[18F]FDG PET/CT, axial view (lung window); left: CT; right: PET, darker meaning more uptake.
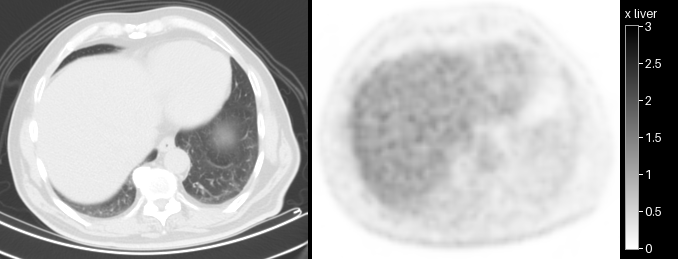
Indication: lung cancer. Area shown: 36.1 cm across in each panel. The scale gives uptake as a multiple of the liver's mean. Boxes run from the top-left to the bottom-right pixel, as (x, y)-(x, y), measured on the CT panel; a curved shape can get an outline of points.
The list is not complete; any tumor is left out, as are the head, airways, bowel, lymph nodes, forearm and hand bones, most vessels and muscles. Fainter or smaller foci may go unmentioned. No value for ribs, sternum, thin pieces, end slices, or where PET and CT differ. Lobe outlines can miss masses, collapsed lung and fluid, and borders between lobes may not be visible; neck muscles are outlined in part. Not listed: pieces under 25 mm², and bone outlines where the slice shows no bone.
Lower chest and upper abdomen.
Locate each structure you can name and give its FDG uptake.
[{"structure": "liver", "location": "(38, 58)-(160, 201)", "uptake": "here 1.0 times the whole liver's mean"}, {"structure": "left lower lobe", "location": "(175, 106)-(258, 205)", "uptake": "mean uptake 0.3 times the liver's"}, {"structure": "right lower lobe", "location": "outline (130, 174) (135, 188) (133, 202) (127, 210) (110, 217) (94, 217) (76, 211) (62, 201) (53, 189) (72, 202) (100, 203) (114, 195) and (142, 149)-(156, 164)", "uptake": "mean uptake 0.6 times the liver's"}, {"structure": "right middle lobe", "location": "outline (97, 44) (111, 44) (120, 48) (116, 51) (76, 57) (56, 70) (70, 53)"}, {"structure": "left upper lobe", "location": "(224, 57)-(256, 106)", "uptake": "mean uptake 0.2 times the liver's"}, {"structure": "myocardium", "location": "(169, 53)-(229, 125)", "uptake": "mean uptake 0.6 times the liver's"}, {"structure": "left ventricle", "location": "(191, 61)-(220, 104)"}, {"structure": "right ventricle", "location": "(148, 41)-(208, 97)", "uptake": "mean uptake 0.6 times the liver's"}, {"structure": "aorta", "location": "(163, 148)-(189, 173)", "uptake": "mean uptake 0.7 times the liver's"}, {"structure": "inferior vena cava", "location": "(134, 129)-(156, 155)", "uptake": "mean uptake 0.7 times the liver's"}, {"structure": "left deep back muscles", "location": "(167, 212)-(214, 231)", "uptake": "mean uptake 0.3 times the liver's"}, {"structure": "right deep back muscles", "location": "(115, 217)-(159, 233)", "uptake": "mean uptake 0.4 times the liver's"}, {"structure": "sternum", "location": "(129, 26)-(144, 37)"}, {"structure": "vertebrae (parts of two levels)", "location": "(155, 170)-(175, 191) and (140, 183)-(162, 198) and (166, 199)-(178, 207) and (145, 202)-(156, 209) and outline (177, 205) (179, 205) (179, 210) (168, 215) (163, 223) (155, 216) (143, 212) (145, 209) (159, 213) (165, 212)"}, {"structure": "right ribs", "location": "(35, 78)-(44, 100) and (30, 121)-(36, 140) and (37, 159)-(45, 180) and (126, 197)-(143, 217) and (54, 199)-(89, 225)"}, {"structure": "left ribs", "location": "(213, 37)-(231, 52) and (248, 73)-(259, 96) and (258, 115)-(263, 137) and (254, 153)-(263, 176) and (223, 193)-(247, 212) and (178, 194)-(198, 209)"}]